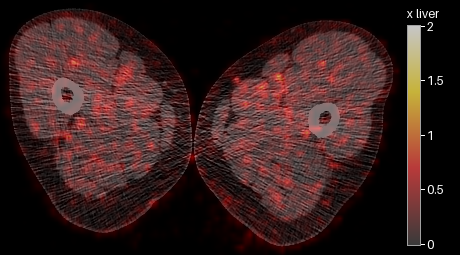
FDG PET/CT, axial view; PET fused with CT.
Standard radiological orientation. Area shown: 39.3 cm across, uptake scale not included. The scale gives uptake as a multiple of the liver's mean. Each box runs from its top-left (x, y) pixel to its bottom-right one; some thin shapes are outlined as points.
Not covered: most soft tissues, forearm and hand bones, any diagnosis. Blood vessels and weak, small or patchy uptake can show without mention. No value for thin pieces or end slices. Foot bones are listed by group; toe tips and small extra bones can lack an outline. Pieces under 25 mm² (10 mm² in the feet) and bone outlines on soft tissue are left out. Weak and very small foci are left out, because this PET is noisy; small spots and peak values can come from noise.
The slice passes through the thighs.
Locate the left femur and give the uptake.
At (308, 102) to (339, 137); mean uptake 0.2 times the liver's.
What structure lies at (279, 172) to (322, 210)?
Left gluteus maximus, mean uptake 0.2 times the liver's.
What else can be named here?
Right femur: (51, 77) to (84, 114); mean uptake 0.2 times the liver's